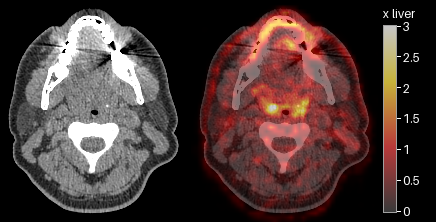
18F-FDG PET/CT, axial view; left: CT; right: fused PET/CT.
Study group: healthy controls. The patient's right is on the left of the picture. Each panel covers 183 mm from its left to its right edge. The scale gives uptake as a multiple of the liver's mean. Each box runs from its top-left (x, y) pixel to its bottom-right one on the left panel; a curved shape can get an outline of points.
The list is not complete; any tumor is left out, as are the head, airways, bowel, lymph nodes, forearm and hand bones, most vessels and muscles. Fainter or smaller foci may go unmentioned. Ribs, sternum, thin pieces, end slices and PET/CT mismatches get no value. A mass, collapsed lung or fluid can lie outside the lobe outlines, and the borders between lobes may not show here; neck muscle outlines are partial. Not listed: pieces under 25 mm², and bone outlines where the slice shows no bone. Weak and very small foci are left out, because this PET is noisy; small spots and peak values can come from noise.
Level of the upper cervical spine.
Outlined structures:
Cervical vertebra: (69, 122) to (117, 146) and (83, 152) to (102, 171); mean uptake 0.7 times the liver's
A focus of increased uptake lies at the level of the upper neck, near the midline, in front of the spine, at (71, 98) to (118, 117); peak above 3 times the liver's mean, the top of the scale. There is a focus of increased uptake at the level of the upper neck, over 4 cm in front of the spine, near the midline (peak uptake 2.2 times the liver's mean), at (91, 38) to (104, 50). A focus of increased uptake lies at the level of the upper neck, over 4 cm in front of the spine, near the midline, at (67, 18) to (123, 46); peak uptake 2.1 times the liver's mean.